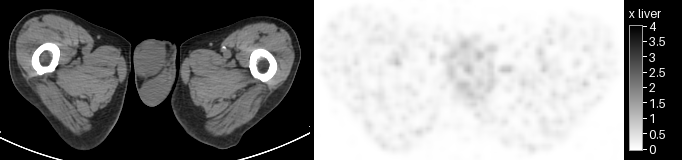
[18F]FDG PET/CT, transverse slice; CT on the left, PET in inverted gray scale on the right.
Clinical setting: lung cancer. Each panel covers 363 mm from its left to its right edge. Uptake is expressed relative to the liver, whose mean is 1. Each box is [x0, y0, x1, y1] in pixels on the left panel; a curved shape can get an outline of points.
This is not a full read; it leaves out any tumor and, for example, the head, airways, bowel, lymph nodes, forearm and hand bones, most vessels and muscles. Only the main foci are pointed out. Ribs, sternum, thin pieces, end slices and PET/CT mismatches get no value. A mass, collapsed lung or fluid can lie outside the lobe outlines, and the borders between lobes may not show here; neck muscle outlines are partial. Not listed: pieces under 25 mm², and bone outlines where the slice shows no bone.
Level of the upper thighs, below the pelvic bones.
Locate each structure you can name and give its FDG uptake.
[{"structure": "left gluteus maximus", "location": "[211, 88, 263, 132]", "uptake": "mean uptake 0.2 times the liver's"}, {"structure": "right gluteus maximus", "location": "[38, 85, 87, 130]", "uptake": "mean uptake 0.2 times the liver's"}, {"structure": "left femur", "location": "[249, 49, 276, 81]", "uptake": "mean uptake 0.2 times the liver's"}, {"structure": "right femur", "location": "[32, 43, 59, 74]", "uptake": "mean uptake 0.2 times the liver's"}]